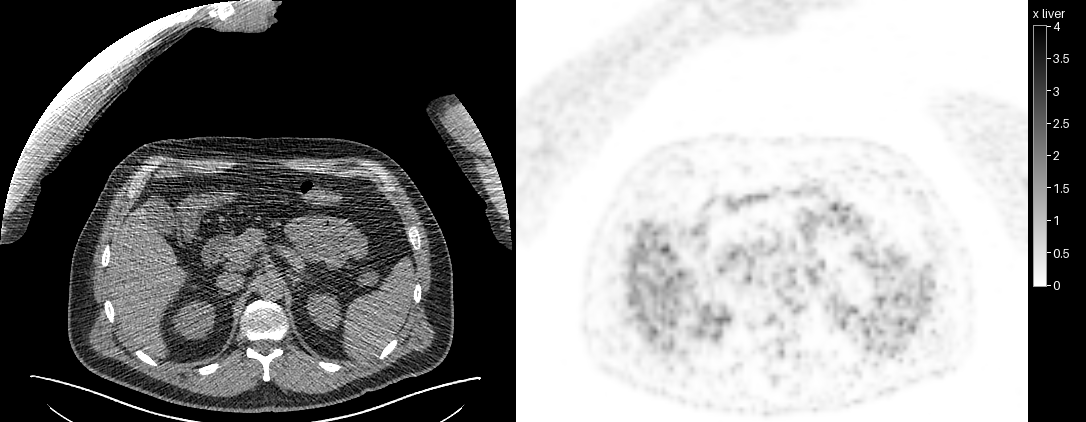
PET/CT with FDG, axial slice; CT on the left, PET in inverted gray scale on the right.
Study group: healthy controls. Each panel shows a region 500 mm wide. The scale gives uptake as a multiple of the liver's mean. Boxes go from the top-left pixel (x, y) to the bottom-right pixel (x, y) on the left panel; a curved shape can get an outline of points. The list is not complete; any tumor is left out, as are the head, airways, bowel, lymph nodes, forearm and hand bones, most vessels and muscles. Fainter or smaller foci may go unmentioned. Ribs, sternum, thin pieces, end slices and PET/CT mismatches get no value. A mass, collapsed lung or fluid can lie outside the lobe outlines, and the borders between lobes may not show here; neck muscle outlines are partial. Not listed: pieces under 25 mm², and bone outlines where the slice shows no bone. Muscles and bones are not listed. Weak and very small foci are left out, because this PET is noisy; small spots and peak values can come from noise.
Abdomen.
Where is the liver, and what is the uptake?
At (107, 205) to (195, 358); here 1.0 times the whole liver's mean.
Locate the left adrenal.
At (290, 274) to (306, 285).
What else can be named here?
Gallbladder: (144, 196) to (175, 235); about 0.3 x liver
Left kidney: (308, 294) to (338, 328)
Aorta: (258, 276) to (283, 301); about 0.6 x liver
IVC: (216, 273) to (243, 292); about 0.8 x liver
Portal or splenic vein: (279, 247) to (304, 272) and (233, 251) to (254, 262)
Right kidney: (175, 303) to (214, 338); about 1.2 x liver
Spleen: (342, 257) to (413, 359); about 0.8 x liver
Right adrenal: (218, 290) to (228, 295)
Pancreas: (224, 227) to (268, 262); about 0.5 x liver